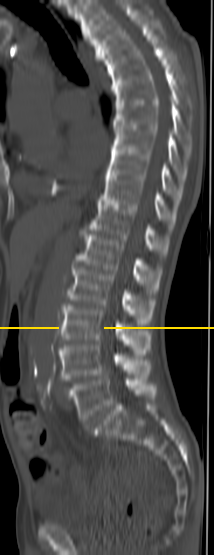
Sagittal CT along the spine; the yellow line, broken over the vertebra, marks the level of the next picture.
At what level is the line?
The line runs through the body of L3.
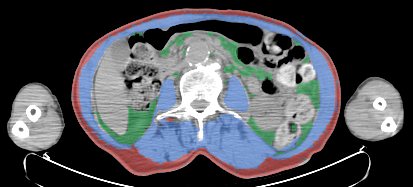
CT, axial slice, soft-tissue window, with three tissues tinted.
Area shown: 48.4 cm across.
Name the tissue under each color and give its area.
Blue: skeletal muscle, 142 cm²
Green: visceral fat, 39 cm²
Red: subcutaneous fat, 65 cm²